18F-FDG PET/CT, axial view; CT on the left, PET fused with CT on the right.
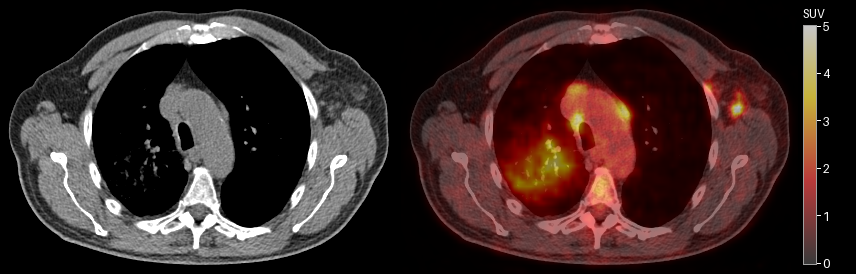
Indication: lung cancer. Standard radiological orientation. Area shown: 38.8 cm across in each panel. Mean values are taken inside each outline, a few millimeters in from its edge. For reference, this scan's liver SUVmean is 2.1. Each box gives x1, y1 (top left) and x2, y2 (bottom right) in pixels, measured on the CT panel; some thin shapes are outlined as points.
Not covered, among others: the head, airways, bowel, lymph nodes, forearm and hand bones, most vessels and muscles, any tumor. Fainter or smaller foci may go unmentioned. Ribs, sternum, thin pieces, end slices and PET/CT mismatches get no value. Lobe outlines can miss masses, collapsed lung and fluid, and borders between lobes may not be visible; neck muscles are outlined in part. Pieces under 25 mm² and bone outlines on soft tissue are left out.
Thoracic level.
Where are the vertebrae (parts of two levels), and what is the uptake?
At x1=184 y1=169 x2=217 y2=207 and x1=161 y1=213 x2=192 y2=234 and x1=204 y1=215 x2=213 y2=223 and x1=185 y1=222 x2=213 y2=247 and x1=216 y1=227 x2=233 y2=235; SUVmean about 2.4.
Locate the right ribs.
At x1=133 y1=44 x2=146 y2=53 and x1=84 y1=111 x2=91 y2=144 and x1=90 y1=164 x2=100 y2=187 and x1=106 y1=201 x2=120 y2=213 and outline 181,201 183,208 180,213 172,220 163,222 156,232 150,232 138,226 140,222 154,221 171,214 178,208.
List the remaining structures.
Right deep back muscles: x1=160 y1=228 x2=191 y2=247; SUVmean about 0.8
Left deep back muscles: x1=203 y1=230 x2=232 y2=249; SUVmean about 0.8
Right lower lobe: x1=158 y1=194 x2=179 y2=212
Left ribs: x1=303 y1=85 x2=317 y2=118 and x1=307 y1=142 x2=316 y2=169 and x1=290 y1=187 x2=303 y2=207 and outline 217,204 220,215 235,225 243,228 268,228 268,230 239,238 232,229 219,222 214,212
Right upper lobe: x1=93 y1=45 x2=186 y2=215; SUVmean about 0.9, below the liver
Sternum: x1=184 y1=24 x2=215 y2=43
Left upper lobe: x1=189 y1=39 x2=309 y2=180; SUVmean about 0.4, well below the liver
Right scapula: outline 53,152 65,155 67,172 66,182 69,189 78,204 90,214 93,220 106,232 105,234 99,234 95,231 91,219 75,203 67,191 63,182 64,170 58,162 51,158 51,153
Left scapula: outline 338,155 344,155 346,161 334,171 332,187 313,214 296,230 293,230 296,224 313,211 329,187 330,165
Aorta: x1=181 y1=90 x2=234 y2=176; SUVmean about 1.8, similar to the liver
Left lower lobe: x1=221 y1=164 x2=296 y2=226; SUVmean about 0.4, well below the liver
There is a focus of increased uptake in the chest, left of the midline (peak over SUV 5, where the scale ends), at x1=331 y1=100 x2=342 y2=115. A focus of increased uptake lies in the chest, right of the midline, next to the right upper lobe and the aorta, at x1=168 y1=111 x2=182 y2=130; peak SUV 4.5 in this picture. A focus of increased uptake lies in the chest, left of the midline, next to the left upper lobe and the aorta, at x1=220 y1=103 x2=229 y2=119; peak SUV 4.2 in this picture. A focus of increased uptake lies in the chest, right of the midline, at x1=114 y1=139 x2=170 y2=188; peak SUV 4.2 in this picture. There is a focus of increased uptake in the chest, right of the midline (peak SUV 3.2 in this picture), at x1=169 y1=86 x2=180 y2=93.